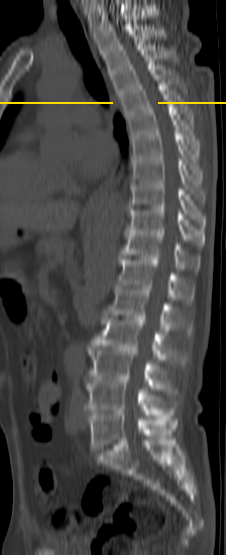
The yellow line on this side view shows where the following axial slice lies.
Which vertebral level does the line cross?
The slice is at T5.
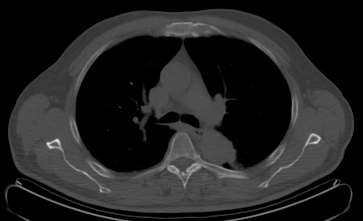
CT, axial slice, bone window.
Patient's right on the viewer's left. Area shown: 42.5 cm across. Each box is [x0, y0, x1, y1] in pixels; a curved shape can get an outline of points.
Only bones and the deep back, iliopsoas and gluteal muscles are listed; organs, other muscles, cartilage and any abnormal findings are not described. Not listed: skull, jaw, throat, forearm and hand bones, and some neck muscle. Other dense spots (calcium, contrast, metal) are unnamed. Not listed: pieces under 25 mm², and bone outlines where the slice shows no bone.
T5 vertebra: [169, 133, 195, 160] and outline 196,164 199,168 189,175 185,186 175,173 167,169 169,166 175,170 177,169 181,172 185,172. Part of T6: [188, 164, 195, 169]. The left 3rd rib is at [251, 40, 277, 63]. Left 4th rib at [291, 97, 297, 124]. Left 5th rib: [266, 146, 284, 166]. Left 6th rib: outline 200,159 227,170 237,171 243,177 220,176 215,170 203,166. The right 3rd rib is at outline 104,46 87,69 76,90 75,86 83,68 90,58. Right 4th rib: [70, 119, 80, 144]. Right 5th rib: [89, 161, 111, 177]. Right 6th rib: [158, 157, 168, 169]. The sternum is at [166, 22, 197, 35]. Left scapula: outline 311,133 318,135 319,141 315,144 308,144 301,155 291,165 277,172 265,187 259,186 280,167 291,163 300,155 306,139. The right scapula is at outline 56,138 59,139 65,158 69,163 85,171 110,191 101,192 92,179 67,163 59,149 47,146 47,142. Left deep back muscles at [189, 173, 219, 194]. Right deep back muscles: [149, 174, 180, 196].